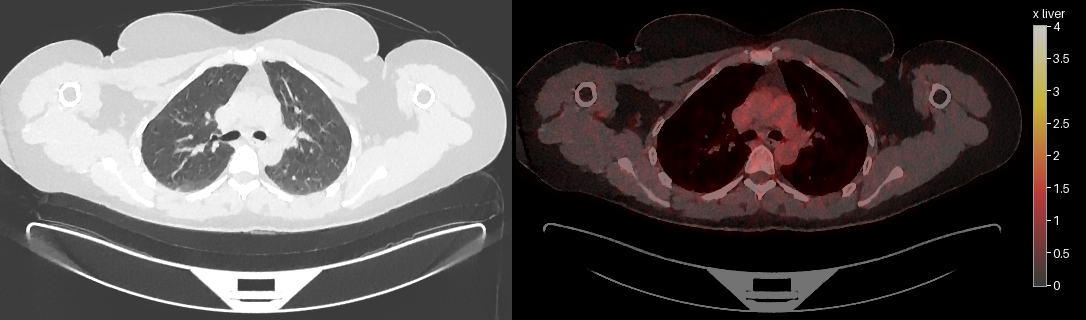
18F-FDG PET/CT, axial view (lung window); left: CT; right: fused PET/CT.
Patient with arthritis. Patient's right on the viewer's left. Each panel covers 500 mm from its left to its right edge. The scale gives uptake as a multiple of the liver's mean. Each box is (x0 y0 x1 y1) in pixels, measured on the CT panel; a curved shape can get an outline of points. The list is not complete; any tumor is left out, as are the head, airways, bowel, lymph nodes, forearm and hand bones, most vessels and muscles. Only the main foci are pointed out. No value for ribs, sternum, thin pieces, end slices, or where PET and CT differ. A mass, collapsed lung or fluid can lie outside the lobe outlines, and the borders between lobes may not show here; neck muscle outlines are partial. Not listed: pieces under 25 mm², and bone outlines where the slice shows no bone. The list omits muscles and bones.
The slice passes through the chest.
Anatomy and uptake:
- Lower lobe of the left lung: (265 154 338 195); about 0.2 x liver
- Lower lobe of the right lung: outline 232,151 220,175 211,184 198,190 175,190 208,176
- Upper lobe of the left lung: (264 60 352 175); about 0.2 x liver
- Upper lobe of the right lung: (141 63 246 188); about 0.2 x liver
- Aorta: (258 143 281 164) and (235 94 255 113); about 0.7 x liver
- Pulmonary artery: (255 98 290 145); about 0.8 x liver